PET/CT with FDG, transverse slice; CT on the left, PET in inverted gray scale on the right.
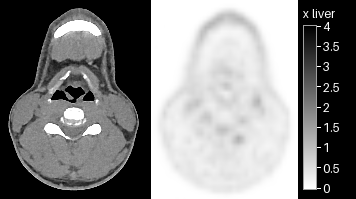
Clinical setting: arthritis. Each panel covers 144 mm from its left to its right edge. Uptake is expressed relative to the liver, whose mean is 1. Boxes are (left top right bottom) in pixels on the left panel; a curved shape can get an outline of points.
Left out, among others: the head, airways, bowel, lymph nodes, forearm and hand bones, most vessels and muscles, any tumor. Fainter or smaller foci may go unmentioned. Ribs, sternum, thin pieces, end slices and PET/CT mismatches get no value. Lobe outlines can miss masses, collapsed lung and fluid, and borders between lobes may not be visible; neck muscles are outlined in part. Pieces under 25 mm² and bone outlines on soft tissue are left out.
Level of the middle cervical spine.
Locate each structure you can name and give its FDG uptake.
Cervical vertebrae (parts of two levels): (66 108 81 113) and outline 61,116 68,124 59,124 58,128 70,139 80,137 86,132 86,125 76,125 84,117 87,125 98,125 98,133 95,136 84,136 75,142 46,133 46,126 49,123 58,125